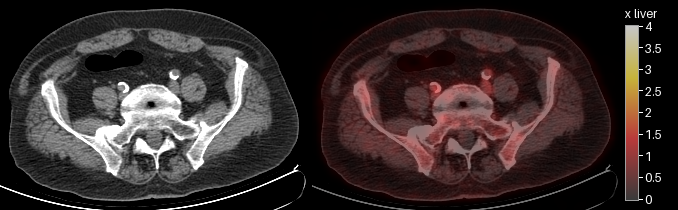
[18F]FDG PET/CT, transverse slice; CT on the left, PET fused with CT on the right.
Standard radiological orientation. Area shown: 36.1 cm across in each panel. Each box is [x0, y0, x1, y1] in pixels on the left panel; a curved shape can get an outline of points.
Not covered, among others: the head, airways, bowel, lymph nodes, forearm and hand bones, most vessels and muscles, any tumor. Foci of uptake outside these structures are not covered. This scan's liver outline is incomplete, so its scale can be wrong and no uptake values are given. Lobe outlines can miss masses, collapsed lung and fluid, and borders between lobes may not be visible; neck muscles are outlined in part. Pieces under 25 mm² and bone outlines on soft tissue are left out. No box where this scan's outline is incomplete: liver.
Pelvic level.
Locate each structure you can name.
| Structure | Location |
|---|---|
| left iliac artery | [170, 69, 179, 79] |
| right iliac artery | [117, 82, 127, 91] |
| left iliac vein | [168, 81, 178, 93] |
| right iliac vein | [119, 92, 125, 98] |
| left deep back muscles | [163, 152, 188, 179] |
| right deep back muscles | [122, 155, 151, 182] |
| left gluteus medius | [208, 78, 268, 156] |
| right gluteus medius | [26, 110, 101, 167] |
| left iliacus | outline 233,69 234,101 223,115 209,122 204,115 214,104 227,100 226,82 |
| left psoas | [179, 77, 205, 100] |
| right psoas | [94, 88, 116, 112] |
| right iliacus | [73, 119, 100, 131] and [60, 99, 66, 117] |
| left ilium | outline 237,58 247,64 241,84 241,102 232,117 207,144 202,154 202,163 194,168 187,153 201,132 202,125 213,126 219,123 235,103 |
| right ilium | outline 46,81 52,82 59,112 69,126 87,136 94,136 102,128 104,140 120,158 115,175 107,171 102,156 91,145 66,130 52,116 41,92 |
| sacrum | [103, 108, 201, 148] and outline 138,139 142,140 152,150 158,150 166,139 172,143 172,147 161,152 156,163 150,153 136,148 |
| vertebra | [125, 84, 178, 105] |